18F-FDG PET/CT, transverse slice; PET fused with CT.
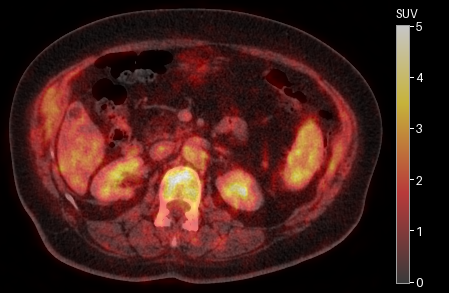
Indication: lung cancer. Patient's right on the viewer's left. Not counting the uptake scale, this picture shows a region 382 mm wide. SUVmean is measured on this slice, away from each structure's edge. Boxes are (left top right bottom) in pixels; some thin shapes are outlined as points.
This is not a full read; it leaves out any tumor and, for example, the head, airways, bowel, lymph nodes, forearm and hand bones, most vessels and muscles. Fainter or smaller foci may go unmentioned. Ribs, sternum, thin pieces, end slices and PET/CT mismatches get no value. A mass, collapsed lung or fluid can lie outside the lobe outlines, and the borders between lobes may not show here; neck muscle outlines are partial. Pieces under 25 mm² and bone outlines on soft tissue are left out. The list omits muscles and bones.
Abdomen.
Left adrenal gland at (216 148 229 153). Left kidney (216 169 262 210): SUVmean 2.8, above the liver. Right kidney, (89 155 142 201), SUVmean 2.5, above the liver. Liver (57 102 104 194): SUVmean 2.0. The pancreas is at (153 132 170 137). The spleen is at (283 123 324 190), SUVmean 2.8, above the liver. The stomach is at (183 60 210 73). Aorta (182 138 202 162): SUVmean 2.5, above the liver. The inferior vena cava is at (150 140 173 159), SUVmean 2.1, similar to the liver.
Increased uptake in or close to the left kidney lies at (231 185 245 195); peak SUV 4.8 in this picture.